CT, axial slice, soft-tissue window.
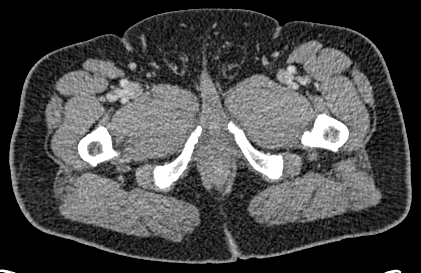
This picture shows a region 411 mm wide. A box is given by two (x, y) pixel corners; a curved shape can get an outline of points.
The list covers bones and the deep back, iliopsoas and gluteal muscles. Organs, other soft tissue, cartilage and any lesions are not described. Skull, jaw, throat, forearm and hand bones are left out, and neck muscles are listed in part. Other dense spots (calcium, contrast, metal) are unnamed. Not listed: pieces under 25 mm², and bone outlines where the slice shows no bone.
The slice passes through the pelvis.
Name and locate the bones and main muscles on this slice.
Labeled structures:
Left inferior pubic (ischiopubic) ramus and ischium: outline (229, 122) (241, 130) (257, 152) (281, 156) (282, 169) (278, 177) (268, 177) (249, 163) (234, 133) (229, 131)
Right inferior pubic (ischiopubic) ramus and ischium: outline (197, 127) (201, 131) (196, 136) (185, 168) (170, 185) (160, 188) (154, 170) (175, 161)
Left femur: (302, 114)-(348, 150)
Right femur: (78, 127)-(117, 165)
Left gluteus maximus: (253, 167)-(373, 223)
Right gluteus maximus: (62, 176)-(196, 237)